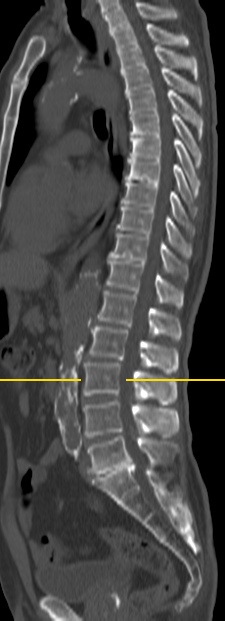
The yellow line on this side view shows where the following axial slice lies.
The slice is at L3.
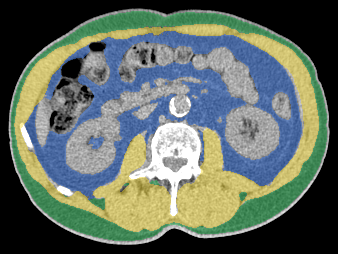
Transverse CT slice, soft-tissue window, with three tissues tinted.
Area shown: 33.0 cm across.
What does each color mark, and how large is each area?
Blue: visceral fat, 148 cm²
Green: subcutaneous fat, 90 cm²
Yellow: skeletal muscle, 146 cm²